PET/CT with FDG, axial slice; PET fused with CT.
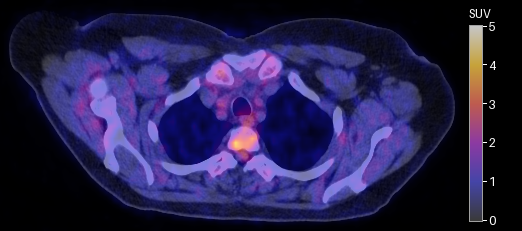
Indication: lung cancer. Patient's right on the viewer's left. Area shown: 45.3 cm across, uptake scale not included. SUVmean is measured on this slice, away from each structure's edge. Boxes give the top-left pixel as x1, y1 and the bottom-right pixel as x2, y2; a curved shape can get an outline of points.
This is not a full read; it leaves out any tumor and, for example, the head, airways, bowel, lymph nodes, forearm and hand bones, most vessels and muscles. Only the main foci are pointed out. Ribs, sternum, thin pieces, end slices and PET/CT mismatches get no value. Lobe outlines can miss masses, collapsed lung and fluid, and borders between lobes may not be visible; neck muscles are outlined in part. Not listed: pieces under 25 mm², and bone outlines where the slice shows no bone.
Lower neck and top of the chest.
| Structure | Location | Uptake |
|---|---|---|
| lower lobe of the left lung | x1=272 y1=154 x2=318 y2=169 | - |
| upper lobe of the left lung | x1=259 y1=85 x2=332 y2=156 | mean SUV 0.7 |
| upper lobe of the right lung | x1=160 y1=96 x2=228 y2=162 | mean SUV 0.8 |
| left paraspinal muscles | x1=243 y1=173 x2=271 y2=195 | mean SUV 1.1 |
| right paraspinal muscles | x1=205 y1=170 x2=236 y2=195 | mean SUV 0.8 |
| left clavicle | x1=259 y1=56 x2=280 y2=78 | mean SUV 1.9 |
| right clavicle | x1=206 y1=63 x2=233 y2=84 | mean SUV 2.1 |
| right humerus | x1=91 y1=80 x2=107 y2=97 | - |
| left scapula | outline 384,127 390,128 390,133 374,147 361,176 364,187 357,192 342,190 325,201 327,189 351,175 363,163 369,154 373,134 | mean SUV 1.1 |
| right scapula | outline 105,95 114,98 124,138 148,165 151,172 149,183 142,165 127,150 120,148 116,152 117,172 105,165 104,136 108,125 91,107 94,98 | mean SUV 1.2 |
| sternum | x1=222 y1=51 x2=266 y2=71 | - |
| vertebrae (parts of two levels) | x1=228 y1=126 x2=258 y2=150 and x1=209 y1=154 x2=236 y2=175 and x1=248 y1=156 x2=271 y2=179 | mean SUV 2.8 |
| right ribs | outline 192,79 198,79 198,87 190,95 174,101 170,105 165,104 169,96 181,93 and x1=149 y1=122 x2=156 y2=141 and outline 224,149 224,155 208,169 176,173 163,165 163,163 180,166 196,165 | - |
| left ribs | x1=289 y1=73 x2=318 y2=102 and x1=334 y1=108 x2=341 y2=135 and outline 260,152 278,167 294,173 305,173 315,170 329,160 332,162 319,175 299,179 273,174 261,159 | - |